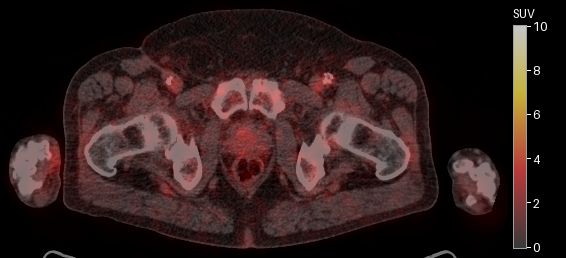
[18F]FDG PET/CT, axial slice; fused image.
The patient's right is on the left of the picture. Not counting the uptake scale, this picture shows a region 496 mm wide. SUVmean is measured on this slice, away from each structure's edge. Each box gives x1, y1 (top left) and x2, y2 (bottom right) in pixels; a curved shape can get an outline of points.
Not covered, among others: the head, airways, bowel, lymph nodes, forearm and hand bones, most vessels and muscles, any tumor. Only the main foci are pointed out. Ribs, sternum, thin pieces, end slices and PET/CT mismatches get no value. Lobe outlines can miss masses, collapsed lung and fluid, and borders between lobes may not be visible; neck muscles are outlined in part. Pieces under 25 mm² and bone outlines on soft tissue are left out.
Pelvis.
| Structure | Location | Uptake |
|---|---|---|
| left femoral artery | x1=324 y1=74 x2=332 y2=83 | - |
| right femoral artery | x1=162 y1=72 x2=172 y2=83 | - |
| left femoral vein | x1=310 y1=77 x2=323 y2=89 | - |
| right femoral vein | x1=171 y1=78 x2=183 y2=91 | - |
| left gluteus maximus | x1=267 y1=175 x2=420 y2=234 | mean SUV 0.7 |
| right gluteus maximus | x1=80 y1=177 x2=229 y2=231 | mean SUV 0.7 |
| left iliopsoas muscle | x1=337 y1=81 x2=372 y2=116 | mean SUV 0.8 |
| right iliopsoas muscle | x1=130 y1=81 x2=159 y2=108 | mean SUV 1.1 |
| left ischium | x1=296 y1=137 x2=329 y2=189 | mean SUV 1.4 |
| left pubis | x1=250 y1=80 x2=284 y2=117 | mean SUV 1.7 |
| right ischium | x1=167 y1=140 x2=201 y2=189 | mean SUV 1.1 |
| right pubis | x1=211 y1=78 x2=246 y2=119 | mean SUV 1.6 |
| left femur | x1=320 y1=110 x2=409 y2=179 | mean SUV 0.6 |
| right femur | x1=84 y1=110 x2=177 y2=176 | mean SUV 0.7 |